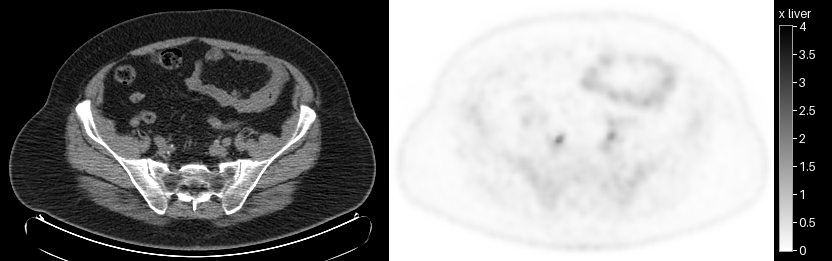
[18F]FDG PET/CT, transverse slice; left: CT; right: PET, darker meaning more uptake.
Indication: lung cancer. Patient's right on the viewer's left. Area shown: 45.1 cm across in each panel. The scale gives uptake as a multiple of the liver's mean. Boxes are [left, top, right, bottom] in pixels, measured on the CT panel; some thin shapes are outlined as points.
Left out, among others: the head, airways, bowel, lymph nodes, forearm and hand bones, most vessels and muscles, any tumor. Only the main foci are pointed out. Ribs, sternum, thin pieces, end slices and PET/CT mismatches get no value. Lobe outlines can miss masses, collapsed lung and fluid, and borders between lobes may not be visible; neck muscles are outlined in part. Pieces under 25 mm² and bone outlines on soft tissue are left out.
The slice passes through the pelvis.
Structures:
- Left iliac artery: [223, 138, 230, 145]
- Right iliac artery: [131, 119, 139, 123]
- Left iliac vein: [212, 145, 227, 156]
- Right iliac vein: [156, 138, 165, 148]
- Left paraspinal muscles: [200, 201, 221, 218]; about 0.3 x liver
- Right paraspinal muscles: [168, 201, 190, 217]; about 0.3 x liver
- Left gluteus maximus: [241, 184, 292, 218]; about 0.2 x liver
- Right gluteus maximus: [79, 178, 149, 219]; about 0.2 x liver
- Left gluteus medius: outline 314,127 318,129 319,145 313,162 290,178 260,187 259,182 270,167 297,149; about 0.2 x liver
- Right gluteus medius: [66, 127, 130, 187]; about 0.2 x liver
- Right gluteus minimus: [78, 121, 101, 150]
- Left iliopsoas muscle: [234, 111, 298, 158]; about 0.2 x liver
- Right iliopsoas muscle: [94, 116, 149, 157]; about 0.2 x liver
- Left iliac bone: outline 301,106 308,107 314,113 314,119 304,134 270,162 241,206 232,213 226,213 223,199 239,177 241,161 265,160 286,145 297,131; about 0.6 x liver
- Right iliac bone: outline 84,101 89,102 91,118 97,132 116,152 127,159 147,161 148,175 163,193 166,202 163,213 160,214 149,206 123,166 106,148 89,136 76,111 76,107; about 0.6 x liver
- Sacrum: [149, 161, 239, 209]; about 0.5 x liver